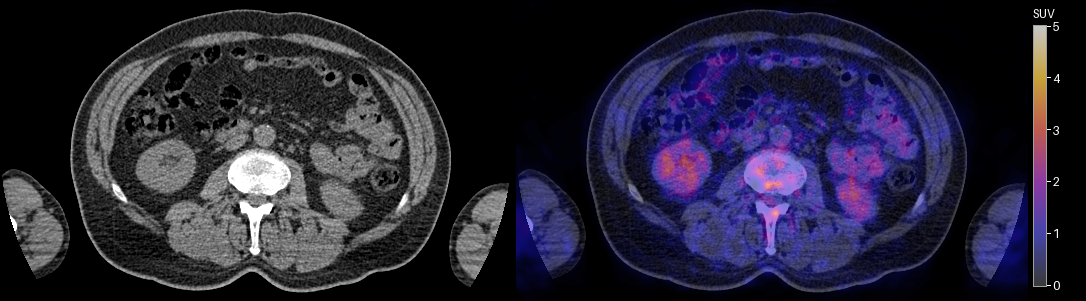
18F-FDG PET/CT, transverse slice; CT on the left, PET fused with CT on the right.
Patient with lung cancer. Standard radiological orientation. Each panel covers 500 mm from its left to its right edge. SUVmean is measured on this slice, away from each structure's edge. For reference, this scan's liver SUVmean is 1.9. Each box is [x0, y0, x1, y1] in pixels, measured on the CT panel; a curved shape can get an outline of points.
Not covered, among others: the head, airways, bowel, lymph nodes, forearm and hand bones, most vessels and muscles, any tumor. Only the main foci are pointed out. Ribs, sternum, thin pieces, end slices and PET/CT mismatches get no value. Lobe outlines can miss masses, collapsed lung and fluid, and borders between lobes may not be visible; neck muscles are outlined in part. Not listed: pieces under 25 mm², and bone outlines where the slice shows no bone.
Abdomen.
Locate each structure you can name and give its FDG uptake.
| Structure | Location | Uptake |
|---|---|---|
| left kidney | [320, 180, 362, 219] | SUVmean about 2.0, similar to the liver |
| right kidney | [137, 140, 194, 191] | SUVmean about 2.0, similar to the liver |
| aorta | [254, 124, 276, 146] | SUVmean about 1.1, below the liver |
| inferior vena cava | [226, 133, 247, 149] | - |
| left deep back muscles | [261, 218, 336, 268] | SUVmean about 0.7 |
| right deep back muscles | [174, 215, 247, 263] | SUVmean about 0.7 |
| left psoas | [288, 166, 305, 205] | SUVmean about 1.0 |
| right psoas | [203, 166, 227, 200] | SUVmean about 0.9 |
| vertebra | [228, 155, 290, 194] and outline 241,203 252,209 271,204 270,211 260,216 257,227 257,252 251,251 251,221 248,213 241,211 | SUVmean about 1.4 |
| right rib | [112, 183, 125, 200] | - |
| left rib | [400, 195, 405, 206] | - |